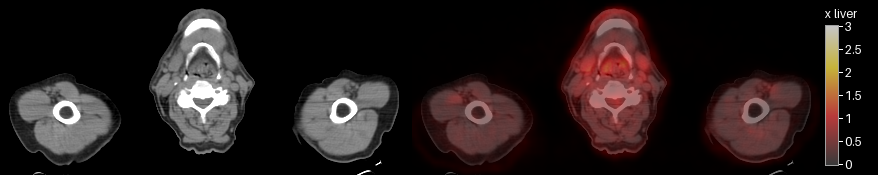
FDG PET/CT, axial view; CT on the left, PET fused with CT on the right.
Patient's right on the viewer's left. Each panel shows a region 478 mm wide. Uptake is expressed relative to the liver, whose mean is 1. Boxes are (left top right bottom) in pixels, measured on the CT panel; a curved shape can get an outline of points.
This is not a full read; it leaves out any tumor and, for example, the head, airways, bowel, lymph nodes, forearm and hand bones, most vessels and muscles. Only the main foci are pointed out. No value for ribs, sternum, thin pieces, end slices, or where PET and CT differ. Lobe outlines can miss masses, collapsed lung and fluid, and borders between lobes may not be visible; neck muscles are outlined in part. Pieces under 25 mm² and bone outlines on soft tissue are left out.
Level of the middle cervical spine.
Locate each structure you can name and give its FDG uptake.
| Structure | Location | Uptake |
|---|---|---|
| left humerus | (331 98 356 122) | mean uptake 0.2 times the liver's |
| right humerus | (53 101 79 123) | mean uptake 0.3 times the liver's |
| cervical vertebrae (parts of two levels) | (196 81 205 85) and outline 208,85 216,94 221,91 218,88 225,90 227,99 225,103 207,110 203,122 197,109 181,106 178,100 182,92 189,95 188,90 194,86 203,90 | - |